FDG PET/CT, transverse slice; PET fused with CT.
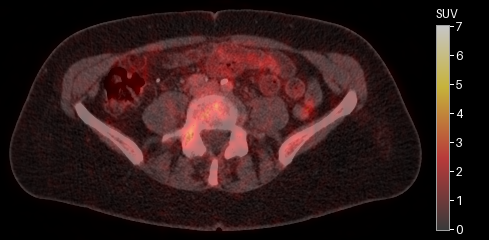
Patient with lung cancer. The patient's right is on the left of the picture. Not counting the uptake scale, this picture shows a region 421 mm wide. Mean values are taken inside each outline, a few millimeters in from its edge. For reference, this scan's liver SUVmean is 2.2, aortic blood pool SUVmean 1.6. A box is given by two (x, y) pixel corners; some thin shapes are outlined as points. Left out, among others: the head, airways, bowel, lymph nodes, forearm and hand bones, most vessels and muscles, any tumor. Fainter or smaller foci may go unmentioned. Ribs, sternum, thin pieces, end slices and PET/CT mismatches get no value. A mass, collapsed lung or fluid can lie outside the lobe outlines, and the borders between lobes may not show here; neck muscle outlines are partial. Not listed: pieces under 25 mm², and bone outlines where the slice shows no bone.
Lower abdomen, at the iliac crests.
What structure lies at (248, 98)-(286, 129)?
Left psoas muscle, mean SUV 0.8.
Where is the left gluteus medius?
Outline (332, 124) (337, 124) (337, 128) (328, 138) (316, 144) (309, 151) (302, 151) (310, 139).
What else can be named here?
Right psoas muscle: (144, 92)-(186, 131); mean SUV 0.8
Right common iliac artery: (188, 75)-(205, 86)
Right iliac bone: outline (78, 101) (102, 124) (137, 145) (143, 156) (140, 165) (135, 165) (114, 141) (79, 117) (75, 109); mean SUV 1.2
Vertebrae (parts of two levels): (162, 95)-(247, 155) and (225, 142)-(241, 157) and (188, 144)-(204, 155) and (208, 159)-(217, 185); mean SUV 2.2
Left paraspinal muscles: (222, 155)-(275, 191); mean SUV 0.6
Left iliac bone: outline (350, 90) (355, 90) (357, 96) (351, 112) (310, 135) (298, 147) (291, 161) (282, 166) (279, 161) (282, 142) (328, 116); mean SUV 1.6
Left common iliac artery: (221, 79)-(232, 92)
Right gluteus medius: (96, 133)-(120, 152)
Left common iliac vein: (202, 81)-(218, 92)
Right common iliac vein: (190, 85)-(201, 95)
Right paraspinal muscles: (145, 152)-(206, 189); mean SUV 0.6